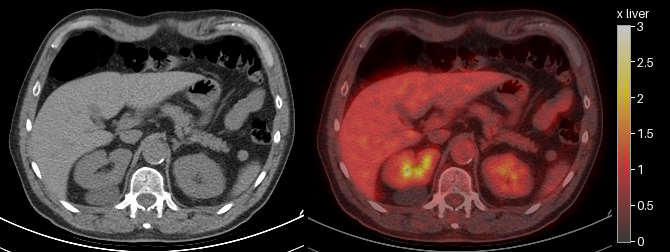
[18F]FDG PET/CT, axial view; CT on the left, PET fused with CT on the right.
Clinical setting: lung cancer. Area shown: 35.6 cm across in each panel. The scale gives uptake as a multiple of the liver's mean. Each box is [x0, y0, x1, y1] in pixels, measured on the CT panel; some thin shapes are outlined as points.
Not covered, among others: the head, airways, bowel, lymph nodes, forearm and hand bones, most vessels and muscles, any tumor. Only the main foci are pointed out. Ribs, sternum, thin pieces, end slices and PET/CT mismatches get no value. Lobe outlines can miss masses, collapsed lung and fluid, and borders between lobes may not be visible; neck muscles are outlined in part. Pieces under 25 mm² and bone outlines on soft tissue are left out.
Abdominal level.
Left adrenal gland at [172, 138, 189, 150]. Gallbladder: [90, 106, 99, 119]. Left kidney [173, 153, 223, 197]: mean uptake 1.1 times the liver's. The right kidney is at [75, 148, 131, 191], mean uptake 1.3 times the liver's. Liver outline 104,71 115,71 119,74 184,71 202,75 203,78 144,110 125,105 115,115 105,118 91,105 89,118 96,128 113,134 112,140 77,158 68,171 66,195 59,197 46,184 32,154 31,137 36,116 46,98 55,89 72,80: here 1.0 times the whole liver's mean. The pancreas is at outline 164,105 179,106 188,112 196,129 221,138 229,146 229,150 214,150 197,141 187,140 187,135 172,117 163,113, mean uptake 0.7 times the liver's. The spleen is at [231, 161, 261, 196], mean uptake 0.7 times the liver's. Stomach, [186, 78, 220, 109], mean uptake 0.6 times the liver's. Aorta, [142, 139, 166, 164], mean uptake 0.8 times the liver's. The inferior vena cava is at [119, 129, 141, 142], mean uptake 0.7 times the liver's. Portal and splenic vein at [118, 117, 135, 128] and [176, 126, 182, 137]. The left deep back muscles are at [153, 212, 210, 232], mean uptake 0.3 times the liver's. Right deep back muscles, [85, 211, 141, 229], mean uptake 0.4 times the liver's. Vertebra [129, 167, 165, 216]: mean uptake 0.6 times the liver's. Right ribs: [33, 84, 39, 95] and [26, 120, 30, 130] and [32, 163, 39, 177] and [115, 198, 128, 208] and [61, 201, 77, 211]. The left ribs are at [276, 96, 281, 107] and [274, 131, 279, 142] and [255, 172, 265, 185] and [165, 194, 178, 209] and [218, 204, 231, 213].
On PET there is increased uptake at [95, 166, 103, 175], [105, 168, 112, 174] and [117, 159, 120, 166], in or next to the right kidney (brightest of these: peak uptake 2.7 times the liver's mean).